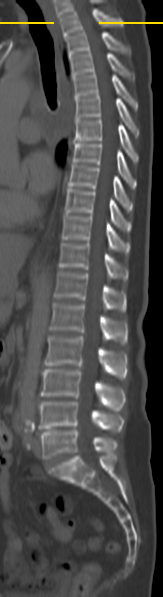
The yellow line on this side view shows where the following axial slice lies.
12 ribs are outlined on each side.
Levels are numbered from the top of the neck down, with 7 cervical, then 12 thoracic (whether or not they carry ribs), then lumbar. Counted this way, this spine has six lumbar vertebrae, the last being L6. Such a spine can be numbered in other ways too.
The line runs through the body of T2.
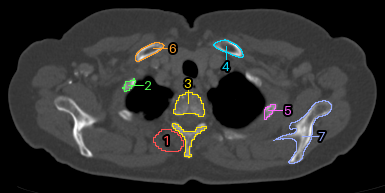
Transverse CT slice, bone window.
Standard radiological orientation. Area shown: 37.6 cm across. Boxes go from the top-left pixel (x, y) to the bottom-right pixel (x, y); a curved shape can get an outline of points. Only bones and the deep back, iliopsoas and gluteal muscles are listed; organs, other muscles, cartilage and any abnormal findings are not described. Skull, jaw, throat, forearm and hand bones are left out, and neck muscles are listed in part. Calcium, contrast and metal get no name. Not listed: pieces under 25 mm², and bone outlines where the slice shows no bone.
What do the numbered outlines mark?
1: right deep back muscles
2: right 1st rib
3: T2 vertebra
4: left clavicle
5: left 2nd rib
6: right clavicle
7: left scapula
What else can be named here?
Part of T3: (215, 134) to (221, 140)
Left 1st rib: (245, 74) to (260, 86)
Left 3rd rib: (225, 132) to (241, 137)
Right 2nd rib: (119, 111) to (131, 119)
Right scapula: outline (59, 96) (73, 99) (82, 110) (101, 121) (101, 132) (88, 129) (83, 136) (91, 156) (82, 154) (73, 138) (72, 117) (56, 108) (54, 101)
Left deep back muscles: (195, 134) to (221, 154)